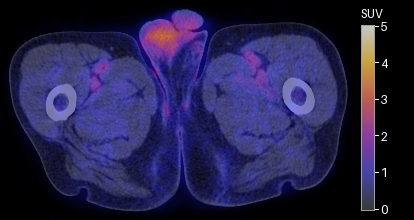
[18F]FDG PET/CT, axial view; fused image.
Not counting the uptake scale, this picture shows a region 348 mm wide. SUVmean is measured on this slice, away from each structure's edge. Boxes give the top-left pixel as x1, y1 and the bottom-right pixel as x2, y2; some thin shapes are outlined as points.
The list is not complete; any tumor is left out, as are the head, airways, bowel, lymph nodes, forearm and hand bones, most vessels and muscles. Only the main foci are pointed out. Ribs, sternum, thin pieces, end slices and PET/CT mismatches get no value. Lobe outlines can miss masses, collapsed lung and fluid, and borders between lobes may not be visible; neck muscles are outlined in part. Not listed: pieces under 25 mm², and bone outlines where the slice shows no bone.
Level of the upper thighs, below the pelvic bones.
On this slice:
- Left gluteus maximus: x1=251 y1=128 x2=307 y2=176; SUVmean about 0.6
- Right gluteus maximus: x1=71 y1=151 x2=123 y2=186; SUVmean about 0.6
- Left femur: x1=282 y1=77 x2=314 y2=114; SUVmean about 0.9
- Right femur: x1=46 y1=84 x2=76 y2=120; SUVmean about 0.8